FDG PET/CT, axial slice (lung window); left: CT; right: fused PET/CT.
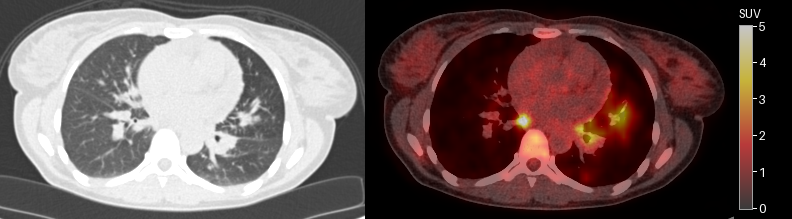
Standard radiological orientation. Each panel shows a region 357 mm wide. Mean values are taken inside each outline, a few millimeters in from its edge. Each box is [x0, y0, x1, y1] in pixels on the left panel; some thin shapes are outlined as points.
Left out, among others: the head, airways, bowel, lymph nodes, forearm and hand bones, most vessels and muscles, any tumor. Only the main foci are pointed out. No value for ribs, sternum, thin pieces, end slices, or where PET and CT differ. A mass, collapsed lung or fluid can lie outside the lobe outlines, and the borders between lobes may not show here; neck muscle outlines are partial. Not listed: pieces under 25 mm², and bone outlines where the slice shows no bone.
Thoracic level.
[{"structure": "left lower lobe", "location": "[187, 138, 280, 185]", "uptake": "SUVmean 0.7"}, {"structure": "right lower lobe", "location": "[61, 91, 154, 177]", "uptake": "SUVmean 0.6"}, {"structure": "right middle lobe", "location": "[67, 41, 152, 110]", "uptake": "SUVmean 0.6"}, {"structure": "left upper lobe", "location": "[210, 37, 284, 144]", "uptake": "SUVmean 0.6"}, {"structure": "right upper lobe", "location": "[108, 34, 167, 48]"}, {"structure": "left atrium", "location": "[156, 94, 211, 122]", "uptake": "SUVmean 1.1"}, {"structure": "right atrium", "location": "[139, 51, 166, 91]", "uptake": "SUVmean 1.2"}, {"structure": "aorta", "location": "[167, 61, 198, 90] and [181, 132, 203, 153]", "uptake": "SUVmean 1.1"}, {"structure": "junction of the right ventricular outflow tract and the main pulmonary artery", "location": "[193, 46, 227, 79]", "uptake": "SUVmean 1.0"}, {"structure": "left deep back muscles", "location": "[167, 178, 206, 201]", "uptake": "SUVmean 0.6"}, {"structure": "right deep back muscles", "location": "[124, 175, 160, 199]", "uptake": "SUVmean 0.7"}, {"structure": "left scapula", "location": "[287, 149, 302, 167]"}, {"structure": "right scapula", "location": "[39, 135, 53, 154]"}, {"structure": "sternum", "location": "[164, 28, 191, 37]"}, {"structure": "vertebrae (parts of two levels)", "location": "outline 162,130 170,131 176,137 179,150 176,165 190,182 178,173 165,173 173,164 165,156 155,163 161,173 150,172 136,179 151,164 151,143 and [159, 177, 165, 185]", "uptake": "SUVmean 2.4"}, {"structure": "right ribs", "location": "[62, 63, 77, 91] and [55, 111, 60, 131] and [59, 148, 67, 162] and [107, 154, 149, 185] and [75, 171, 89, 185]"}, {"structure": "left ribs", "location": "[235, 38, 251, 47] and [275, 71, 288, 99] and [284, 123, 289, 144] and outline 182,156 186,166 193,174 221,190 212,190 191,182 179,164 and [269, 160, 278, 176] and [242, 180, 260, 194]"}]
Focal uptake in the chest, near the midline, next to the right lower lobe and the left atrium, at [146, 114, 161, 128]: peak above SUV 5, the top of the scale. Focal uptake in the left lung field, in or next to the left upper lobe, at [240, 105, 260, 129]: peak SUV 3.9 in this picture. There is a focus of increased uptake in the chest, left of the midline, next to the left upper lobe (peak SUV 3.8 in this picture), at [206, 119, 234, 144].